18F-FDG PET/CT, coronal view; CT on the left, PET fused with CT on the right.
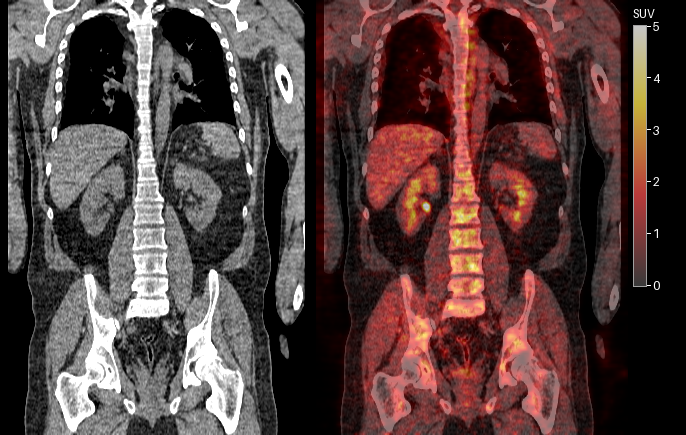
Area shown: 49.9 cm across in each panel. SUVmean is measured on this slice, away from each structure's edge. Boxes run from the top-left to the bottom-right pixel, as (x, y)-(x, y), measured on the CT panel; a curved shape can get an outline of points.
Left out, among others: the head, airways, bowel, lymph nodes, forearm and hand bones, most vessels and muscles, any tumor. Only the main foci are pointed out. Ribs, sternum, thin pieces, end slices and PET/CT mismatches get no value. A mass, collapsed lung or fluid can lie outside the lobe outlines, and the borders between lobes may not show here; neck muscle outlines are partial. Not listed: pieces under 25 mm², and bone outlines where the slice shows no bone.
The plane lies in the back part of the trunk.
Outlined structures:
Right adrenal gland: (120, 148)-(126, 156)
Left kidney: (172, 163)-(221, 231); SUVmean 1.8
Right kidney: (80, 163)-(123, 235); SUVmean 1.9
Liver: (49, 126)-(126, 209); SUVmean 1.6
Left lower lobe: (172, 62)-(234, 128); SUVmean 0.3
Right lower lobe: (61, 54)-(132, 136); SUVmean 0.4
Left upper lobe: (161, 9)-(221, 65); SUVmean 0.3
Right upper lobe: (69, 17)-(123, 65); SUVmean 0.4
Spleen: (196, 122)-(239, 158); SUVmean 1.0
Aorta: (155, 45)-(172, 151); SUVmean 1.2
Pulmonary artery: (177, 64)-(191, 80)
Left gluteus medius: (219, 277)-(249, 365); SUVmean 0.9
Right gluteus medius: (49, 279)-(84, 376); SUVmean 1.2
Left gluteus minimus: outline (214, 313) (218, 313) (220, 317) (221, 335) (234, 360) (234, 365) (232, 366) (227, 363) (214, 344) (210, 329); SUVmean 1.1
Right gluteus minimus: outline (86, 319) (90, 321) (93, 332) (91, 346) (78, 366) (71, 370) (65, 370) (74, 361) (82, 344); SUVmean 1.4
Left iliopsoas: (164, 204)-(208, 327); SUVmean 0.8
Right psoas: (99, 206)-(131, 314); SUVmean 0.8
Left ilium and acetabulum: outline (211, 268) (217, 274) (218, 288) (209, 324) (209, 338) (217, 357) (200, 359) (196, 363) (195, 361) (191, 363) (189, 370) (194, 375) (198, 375) (199, 383) (183, 387) (183, 364) (185, 363) (186, 345) (188, 344) (186, 337) (190, 328) (193, 328) (202, 320) (208, 308) (208, 274); SUVmean 1.8
Left inferior pubic (ischiopubic) ramus and ischium: (169, 397)-(179, 413); SUVmean 1.6
Right ilium and acetabulum: (84, 274)-(120, 393); SUVmean 1.9
Right inferior pubic (ischiopubic) ramus and ischium: (124, 399)-(134, 413)
Sacrum: (124, 298)-(168, 318); SUVmean 2.2
Left femur: (195, 354)-(242, 434); SUVmean 1.0
Right femur: (55, 364)-(103, 430); SUVmean 0.9
Left humerus: (275, 64)-(291, 102); SUVmean 0.9
Left scapula: outline (208, 0) (220, 6) (221, 4) (228, 4) (230, 0) (239, 0) (235, 7) (235, 16) (239, 21) (246, 22) (246, 29) (238, 31) (236, 29) (235, 17) (230, 9) (214, 5); SUVmean 0.9
Right scapula: outline (43, 0) (51, 0) (53, 8) (58, 11) (67, 9) (76, 0) (78, 1) (72, 8) (57, 12) (50, 17) (45, 26) (42, 48) (35, 42) (35, 37) (37, 34) (43, 33) (44, 24) (49, 14); SUVmean 0.7
Vertebrae (parts of 17 levels): (116, 0)-(132, 6) and (144, 0)-(156, 5) and (126, 6)-(153, 25) and (132, 26)-(152, 38) and (136, 39)-(152, 51) and (136, 52)-(151, 66) and (136, 67)-(149, 81) and (136, 82)-(148, 96) and (136, 99)-(149, 113) and (138, 114)-(150, 128) and (139, 129)-(151, 143) and (138, 146)-(153, 160) and (136, 163)-(156, 179) and (135, 182)-(162, 200) and (133, 204)-(163, 224) and (132, 229)-(166, 248) and (133, 253)-(166, 273) and (131, 277)-(167, 295); SUVmean 2.5
Right ribs: (112, 0)-(115, 3) and (108, 9)-(126, 16) and (82, 11)-(100, 18) and (66, 24)-(73, 33) and (127, 24)-(129, 29) and (60, 39)-(65, 50) and (58, 54)-(64, 63) and (56, 67)-(62, 78) and (55, 82)-(61, 93) and (55, 101)-(60, 113) and (51, 127)-(56, 140) and (46, 163)-(50, 173) and (48, 208)-(51, 218)
Left ribs: (152, 6)-(162, 12) and (190, 9)-(203, 16) and (211, 22)-(219, 31) and (220, 39)-(227, 48) and (226, 52)-(231, 61) and (229, 67)-(234, 78) and (230, 82)-(236, 93) and (233, 101)-(239, 111) and (239, 129)-(243, 141) and (247, 163)-(250, 173) and (243, 206)-(246, 215)
On PET there is increased uptake at (107, 202)-(112, 209), in or next to the right kidney (peak above SUV 5, the top of the scale).
A focus of increased uptake lies in the chest, near the midline, next to the spine, at (149, 92)-(153, 96); peak SUV 3.3 in this picture. There is a focus of increased uptake in the chest, near the midline, next to the spine (peak SUV 3.0 in this picture), at (149, 84)-(150, 87). Focal uptake in the chest, left of the midline, next to the spine, at (152, 30)-(156, 33): peak SUV 2.9 in this picture. Focal uptake in the chest, near the midline, next to the spine, at (150, 69)-(156, 80): peak SUV 2.7 in this picture. At the edge of a vertebra, degenerative change or muscle can take up FDG; infection, inflammation or a tumor can look the same.